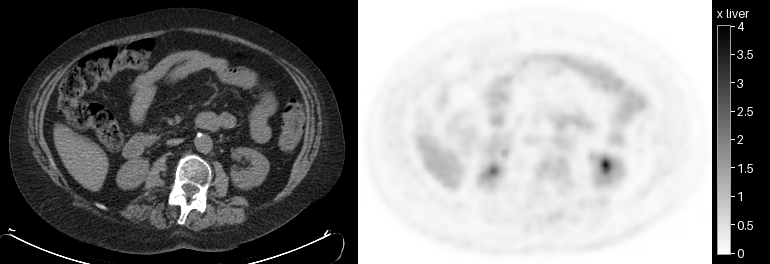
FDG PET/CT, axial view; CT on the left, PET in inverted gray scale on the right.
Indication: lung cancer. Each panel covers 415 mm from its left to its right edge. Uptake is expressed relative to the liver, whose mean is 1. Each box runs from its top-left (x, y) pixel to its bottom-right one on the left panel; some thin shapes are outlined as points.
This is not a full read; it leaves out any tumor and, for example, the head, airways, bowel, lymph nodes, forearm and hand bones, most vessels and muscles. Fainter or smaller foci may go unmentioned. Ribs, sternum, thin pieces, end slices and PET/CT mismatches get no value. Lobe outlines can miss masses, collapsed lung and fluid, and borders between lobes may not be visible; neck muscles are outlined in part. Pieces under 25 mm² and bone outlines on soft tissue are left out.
Abdominal level.
Anatomy and uptake:
- Left kidney: (230, 147) to (269, 188); mean uptake 1.1 times the liver's
- Right kidney: (116, 159) to (147, 188); mean uptake 1.4 times the liver's
- Liver: (54, 124) to (108, 191); here 0.9 times the whole liver's mean
- Aorta: (194, 134) to (211, 153); mean uptake 0.8 times the liver's
- Inferior vena cava: (168, 138) to (181, 145)
- Left deep back muscles: (189, 206) to (241, 230); mean uptake 0.3 times the liver's
- Right deep back muscles: (128, 200) to (176, 227); mean uptake 0.3 times the liver's
- Left psoas: (214, 164) to (226, 196); mean uptake 0.3 times the liver's
- Right psoas: (145, 157) to (165, 188); mean uptake 0.3 times the liver's
- Vertebrae (parts of two levels): (169, 156) to (210, 211) and outline (179, 196) (182, 196) (187, 207) (196, 200) (200, 204) (200, 210) (196, 208) (189, 210) (183, 223) (178, 222) (182, 211) (181, 206) (173, 203) (175, 198); mean uptake 0.8 times the liver's
- Right rib: (96, 204) to (104, 209)
On PET there is increased uptake at (243, 159) to (253, 173), in or next to the left kidney (peak uptake 3.8 times the liver's mean). Increased uptake in or close to the right kidney lies at (133, 168) to (138, 173); peak uptake 2.4 times the liver's mean.